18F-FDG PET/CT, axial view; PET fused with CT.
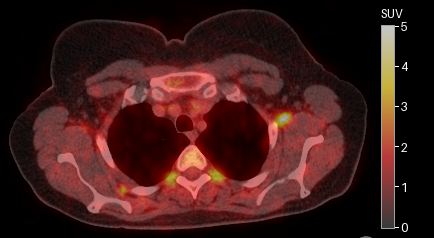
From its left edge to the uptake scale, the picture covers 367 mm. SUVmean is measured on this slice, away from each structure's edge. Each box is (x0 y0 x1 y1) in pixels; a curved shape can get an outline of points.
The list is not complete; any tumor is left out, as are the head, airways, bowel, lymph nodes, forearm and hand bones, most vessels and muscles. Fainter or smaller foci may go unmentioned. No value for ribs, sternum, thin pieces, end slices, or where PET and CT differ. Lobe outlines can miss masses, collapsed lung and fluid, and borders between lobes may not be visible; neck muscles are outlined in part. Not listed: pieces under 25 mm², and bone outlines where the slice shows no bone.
Thoracic level.
Structures:
Left upper lobe: (197 101 267 179); SUVmean 0.6
Right upper lobe: (109 103 188 185); SUVmean 0.6
Left deep back muscles: (200 183 227 204); SUVmean 1.4
Right deep back muscles: (161 186 190 207); SUVmean 1.4
Left clavicle: (203 84 217 97)
Right clavicle: (151 89 163 99)
Left scapula: outline 314,136 321,136 322,141 313,145 306,155 303,185 308,193 301,196 299,184 287,177 269,189 258,205 259,194 298,165 305,141
Right scapula: outline 62,153 72,155 81,177 98,193 128,202 130,210 127,211 114,202 103,204 97,211 90,210 88,206 94,199 93,192 81,180 70,162 58,160
Sternum: (151 71 213 91)
Vertebra: (177 146 205 170) and (177 175 210 197); SUVmean 2.5
Right ribs: (121 86 146 107) and (97 135 113 167) and (132 186 156 193)
Left ribs: (220 82 245 100) and (269 123 276 147) and (243 174 265 187)
A focus of increased uptake lies in the chest, left of the midline, at (278 114 288 123); peak above SUV 5, the top of the scale.